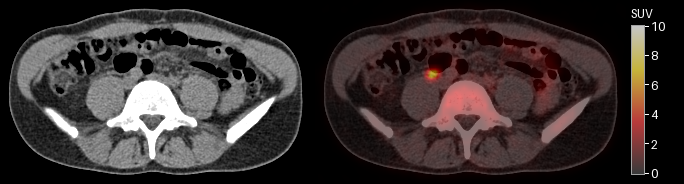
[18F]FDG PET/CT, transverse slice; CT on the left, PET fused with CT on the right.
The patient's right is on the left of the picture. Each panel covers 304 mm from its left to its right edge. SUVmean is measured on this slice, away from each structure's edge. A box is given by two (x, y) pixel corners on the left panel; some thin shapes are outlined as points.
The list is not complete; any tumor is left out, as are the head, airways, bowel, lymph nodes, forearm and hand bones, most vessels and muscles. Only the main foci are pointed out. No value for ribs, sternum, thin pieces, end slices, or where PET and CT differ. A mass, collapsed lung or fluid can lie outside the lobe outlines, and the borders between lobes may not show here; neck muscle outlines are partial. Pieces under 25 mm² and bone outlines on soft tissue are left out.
Lower abdomen, at the iliac crests.
Left iliac artery: (169, 75)-(179, 85). Right iliac artery: (129, 66)-(140, 76). Left iliac vein: (146, 74)-(171, 85). Right common iliac vein at (123, 74)-(137, 88). Left deep back muscles (158, 134)-(222, 167): SUVmean 0.5. The right deep back muscles are at (80, 132)-(146, 165), SUVmean 0.6. Left psoas, (178, 75)-(216, 114), SUVmean 0.5. The right psoas is at (86, 75)-(125, 116), SUVmean 0.6. The left ilium is at outline (273, 96) (272, 104) (260, 119) (235, 141) (228, 142) (227, 131), SUVmean 1.2. The right ilium is at outline (44, 107) (54, 111) (65, 122) (74, 127) (77, 130) (77, 136) (73, 138) (62, 130). Vertebra, outline (142, 82) (164, 85) (174, 96) (181, 113) (197, 123) (193, 127) (182, 124) (162, 129) (155, 137) (152, 158) (147, 136) (140, 127) (124, 130) (107, 126) (108, 120) (121, 115) (133, 88), SUVmean 2.4.
Further areas of uptake in the abdomen or pelvis: (112, 69)-(123, 78); peak SUV 7.7 in this picture.